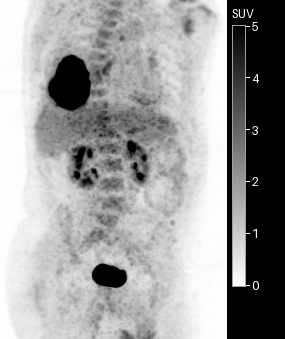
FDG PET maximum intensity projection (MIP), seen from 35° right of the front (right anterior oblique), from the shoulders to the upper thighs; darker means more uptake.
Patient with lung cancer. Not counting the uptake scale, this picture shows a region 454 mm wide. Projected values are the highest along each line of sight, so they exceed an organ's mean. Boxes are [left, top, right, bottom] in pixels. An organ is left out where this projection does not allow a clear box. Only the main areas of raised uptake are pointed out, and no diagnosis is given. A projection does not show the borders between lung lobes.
| Structure | Location | Uptake |
|---|---|---|
| left kidney | [118, 137, 153, 191] | peak over SUV 5, where the scale ends |
| right kidney | [64, 140, 104, 194] | peak over SUV 5, where the scale ends |
| urinary bladder | [90, 263, 128, 290] | peak over SUV 5, where the scale ends |
Increased uptake in the chest, right of the midline covers [45, 53, 102, 111] (peak over SUV 5, where the scale ends). Focal uptake in the chest, near the midline, at [101, 59, 114, 77]: peak SUV 4.2 in this picture. Focal uptake in the chest, right of the midline, at [101, 53, 107, 58]: peak SUV 3.7 in this picture. Focal uptake in the chest, near the midline, at [118, 35, 125, 42]: peak SUV 3.4 in this picture. A focus of increased uptake lies in the left arm or shoulder, at [183, 19, 193, 33]; peak SUV 3.2 in this picture.